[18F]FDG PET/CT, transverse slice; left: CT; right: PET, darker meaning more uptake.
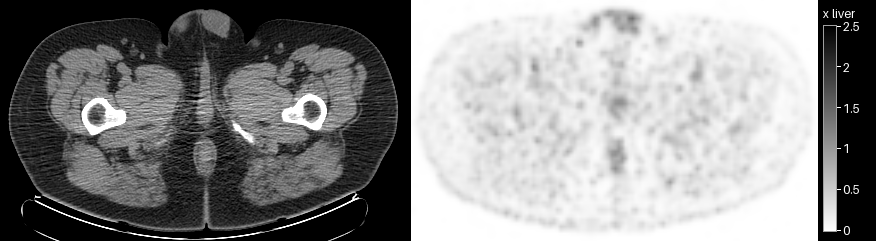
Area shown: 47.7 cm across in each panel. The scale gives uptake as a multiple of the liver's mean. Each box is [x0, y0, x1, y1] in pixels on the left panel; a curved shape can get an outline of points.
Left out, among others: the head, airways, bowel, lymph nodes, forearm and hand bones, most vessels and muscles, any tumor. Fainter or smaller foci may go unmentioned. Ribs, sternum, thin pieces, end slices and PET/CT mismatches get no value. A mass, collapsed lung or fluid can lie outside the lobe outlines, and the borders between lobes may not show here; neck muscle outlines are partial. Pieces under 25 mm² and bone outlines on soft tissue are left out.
Pelvic level.
Outlined structures:
- Left gluteus maximus: [245, 143, 340, 202]; mean uptake 0.3 times the liver's
- Right gluteus maximus: [66, 146, 163, 205]; mean uptake 0.3 times the liver's
- Left ischium: [232, 121, 253, 142]
- Left femur: [282, 94, 326, 130]; mean uptake 0.3 times the liver's
- Right femur: [81, 97, 125, 134]; mean uptake 0.4 times the liver's